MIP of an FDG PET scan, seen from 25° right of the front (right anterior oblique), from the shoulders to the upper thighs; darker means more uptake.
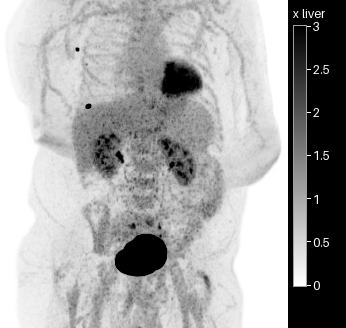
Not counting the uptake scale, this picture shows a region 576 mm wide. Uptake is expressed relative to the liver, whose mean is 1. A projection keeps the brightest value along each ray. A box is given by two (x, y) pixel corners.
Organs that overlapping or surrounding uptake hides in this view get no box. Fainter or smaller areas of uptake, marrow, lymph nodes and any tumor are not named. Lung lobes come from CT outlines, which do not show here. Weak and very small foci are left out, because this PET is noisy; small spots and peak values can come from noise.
Heart, (128, 58)-(205, 104), peak above the display maximum of 3 x liver. Spleen, (150, 99)-(216, 160), around 1.2 on the scale as projected. Right kidney (87, 129)-(126, 180): peak above the display maximum of 3 x liver. The left kidney is at (154, 131)-(198, 187), peak above the display maximum of 3 x liver. The bladder is at (113, 239)-(168, 276), peak above the display maximum of 3 x liver.
Further areas of uptake project over the abdomen or pelvis at (125, 233)-(167, 256) and (127, 222)-(136, 229); highest among them: peak above the display maximum of 3 x liver.